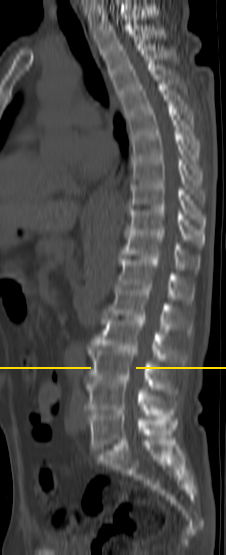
The yellow line on this side view shows where the following axial slice lies.
Level: L3.
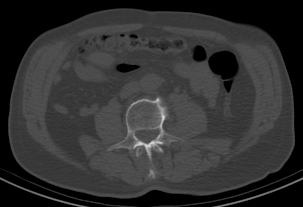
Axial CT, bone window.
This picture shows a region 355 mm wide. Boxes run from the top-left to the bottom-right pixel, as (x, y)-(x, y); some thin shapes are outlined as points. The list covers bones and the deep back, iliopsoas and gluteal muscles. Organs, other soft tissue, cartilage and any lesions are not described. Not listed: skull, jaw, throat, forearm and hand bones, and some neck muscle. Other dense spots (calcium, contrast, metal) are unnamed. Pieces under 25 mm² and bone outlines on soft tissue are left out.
On this slice:
Part of L2: (152, 145)-(160, 151)
L3 vertebra: outline (146, 99) (153, 100) (166, 115) (162, 129) (178, 139) (168, 145) (153, 144) (150, 147) (150, 159) (143, 145) (138, 145) (131, 151) (125, 147) (109, 150) (128, 133) (126, 112) (130, 105)
Left deep back muscles: (157, 145)-(212, 180)
Right deep back muscles: (93, 152)-(146, 183)
Left psoas: (172, 95)-(204, 135)
Right psoas: (96, 102)-(122, 141)